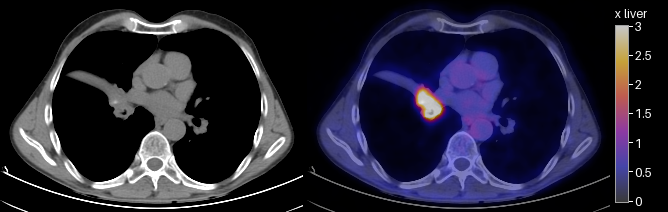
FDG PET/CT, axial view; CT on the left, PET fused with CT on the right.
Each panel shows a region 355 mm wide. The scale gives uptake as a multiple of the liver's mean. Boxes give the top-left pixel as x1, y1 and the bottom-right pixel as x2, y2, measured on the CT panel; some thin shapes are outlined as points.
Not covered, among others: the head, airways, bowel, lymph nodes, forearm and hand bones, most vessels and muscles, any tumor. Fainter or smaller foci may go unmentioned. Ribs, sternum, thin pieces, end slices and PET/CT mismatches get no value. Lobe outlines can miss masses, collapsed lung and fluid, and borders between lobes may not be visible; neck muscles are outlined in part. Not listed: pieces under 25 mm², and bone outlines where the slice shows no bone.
Chest.
Left lower lobe x1=174 y1=113 x2=258 y2=183: mean uptake 0.2 times the liver's. Right lower lobe, x1=53 y1=80 x2=153 y2=180, mean uptake 0.1 times the liver's. Right middle lobe at x1=106 y1=77 x2=130 y2=86. Left upper lobe x1=159 y1=30 x2=260 y2=117: mean uptake 0.2 times the liver's. Right upper lobe x1=62 y1=31 x2=156 y2=78: mean uptake 0.2 times the liver's. The left atrium is at x1=149 y1=93 x2=174 y2=112, mean uptake 0.7 times the liver's. The aorta is at x1=143 y1=63 x2=167 y2=88 and x1=163 y1=118 x2=185 y2=140, mean uptake 0.7 times the liver's. Main pulmonary artery x1=166 y1=54 x2=190 y2=80: mean uptake 0.7 times the liver's. Left deep back muscles x1=159 y1=178 x2=187 y2=195: mean uptake 0.3 times the liver's. Right deep back muscles, x1=123 y1=178 x2=151 y2=195, mean uptake 0.4 times the liver's. Left scapula at x1=266 y1=138 x2=284 y2=157. Right scapula: outline 21,129 27,136 41,145 47,156 55,163 54,164 48,162 36,147 25,140 20,132. Sternum: x1=134 y1=20 x2=175 y2=34. Vertebrae (parts of two levels) x1=128 y1=132 x2=179 y2=182 and x1=151 y1=176 x2=158 y2=187: mean uptake 0.6 times the liver's. Right ribs: x1=51 y1=65 x2=61 y2=90 and x1=45 y1=106 x2=51 y2=124 and x1=51 y1=132 x2=60 y2=153 and x1=65 y1=161 x2=79 y2=180 and outline 129,169 131,169 130,173 121,184 106,187 95,186 96,183 112,180. Left ribs at x1=243 y1=48 x2=258 y2=76 and x1=261 y1=97 x2=266 y2=115 and x1=254 y1=128 x2=262 y2=146 and x1=234 y1=157 x2=250 y2=178 and outline 172,157 178,168 186,176 202,184 214,185 213,187 205,189 186,185 170,164.
A focus of increased uptake lies in the right lung field, in or next to the right lower lobe, at x1=108 y1=87 x2=137 y2=121; peak over 3 x liver, where the scale ends.